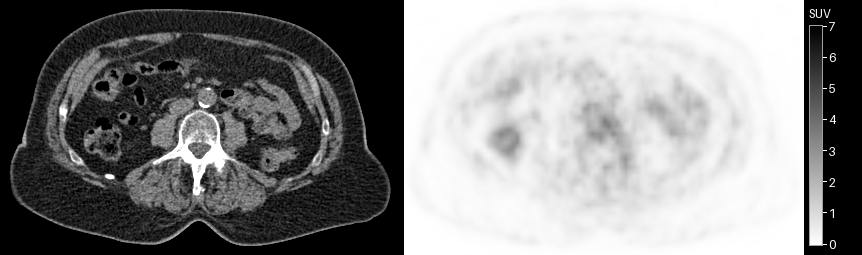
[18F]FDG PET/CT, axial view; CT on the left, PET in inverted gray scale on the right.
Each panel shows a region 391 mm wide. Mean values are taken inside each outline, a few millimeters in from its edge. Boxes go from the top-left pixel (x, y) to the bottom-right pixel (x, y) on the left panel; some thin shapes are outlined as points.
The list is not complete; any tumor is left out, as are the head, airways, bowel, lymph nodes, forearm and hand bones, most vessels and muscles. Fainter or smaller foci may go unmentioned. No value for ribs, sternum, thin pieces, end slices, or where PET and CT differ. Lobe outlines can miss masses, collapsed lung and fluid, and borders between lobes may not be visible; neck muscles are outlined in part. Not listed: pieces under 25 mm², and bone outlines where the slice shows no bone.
Abdomen.
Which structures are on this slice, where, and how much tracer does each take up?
[{"structure": "aorta", "location": "(197, 87) to (216, 106)", "uptake": "SUVmean 1.5"}, {"structure": "inferior vena cava", "location": "(169, 98) to (193, 114)", "uptake": "SUVmean 1.9"}, {"structure": "left deep back muscles", "location": "(205, 167) to (262, 213)", "uptake": "SUVmean 0.9"}, {"structure": "right deep back muscles", "location": "(131, 166) to (190, 211)", "uptake": "SUVmean 0.8"}, {"structure": "left psoas", "location": "(223, 115) to (244, 149)", "uptake": "SUVmean 0.9"}, {"structure": "right psoas", "location": "(153, 115) to (173, 146)", "uptake": "SUVmean 0.8"}, {"structure": "vertebrae (parts of two levels)", "location": "outline (196, 110) (215, 117) (219, 145) (230, 158) (220, 156) (216, 166) (213, 160) (205, 164) (199, 180) (201, 188) (196, 194) (193, 191) (193, 167) (181, 156) (154, 163) (176, 148) (183, 120) and (217, 157) to (224, 170)", "uptake": "SUVmean 2.4"}, {"structure": "right ribs", "location": "(60, 107) to (65, 117) and (69, 149) to (81, 163)"}, {"structure": "left ribs", "location": "(322, 120) to (329, 133) and (314, 152) to (321, 160)"}]